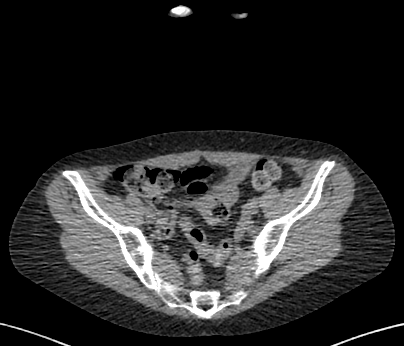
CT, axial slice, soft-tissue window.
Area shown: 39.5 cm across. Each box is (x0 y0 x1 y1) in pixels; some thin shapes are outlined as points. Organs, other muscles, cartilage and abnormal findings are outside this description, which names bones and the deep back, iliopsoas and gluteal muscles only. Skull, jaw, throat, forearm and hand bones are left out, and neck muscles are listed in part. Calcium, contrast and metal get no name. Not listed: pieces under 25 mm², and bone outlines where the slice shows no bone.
Pelvic level.
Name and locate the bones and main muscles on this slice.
The left ilium is at outline 325,160 333,160 335,164 322,182 315,206 290,225 281,249 267,269 254,275 257,236 271,220 285,216 302,203. Right ilium: outline 66,170 79,174 91,198 105,213 125,227 139,230 152,253 150,266 155,273 155,287 145,286 129,266 116,234 89,215 76,188 63,175. Sacrum at outline 156,273 163,282 179,288 175,295 183,304 191,301 189,291 219,291 219,301 225,301 239,290 247,292 238,304 226,304 210,316 200,316 184,306 169,306 157,292. The left gluteus maximus is at outline 333,228 338,233 339,244 329,260 297,276 259,303 246,301 254,288 281,270 283,265 316,247. Right gluteus maximus at outline 63,236 152,291 167,309 154,309 83,272 69,258. Left gluteus medius at outline 342,176 349,177 352,184 349,204 327,232 313,243 285,255 293,234 330,203. Right gluteus medius at outline 51,191 58,193 68,209 88,227 115,245 124,259 122,264 111,263 63,235 49,209 48,194. Left gluteus minimus: outline 333,170 339,171 339,178 329,203 309,219 296,224 300,217 316,206 322,195 326,176. Right gluteus minimus: outline 62,182 68,184 88,215 110,235 86,223 72,210 60,189. The left iliopsoas is at (259 167 315 218). The right iliopsoas is at (88 182 144 226).